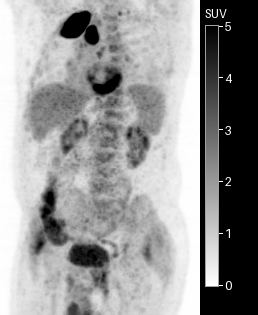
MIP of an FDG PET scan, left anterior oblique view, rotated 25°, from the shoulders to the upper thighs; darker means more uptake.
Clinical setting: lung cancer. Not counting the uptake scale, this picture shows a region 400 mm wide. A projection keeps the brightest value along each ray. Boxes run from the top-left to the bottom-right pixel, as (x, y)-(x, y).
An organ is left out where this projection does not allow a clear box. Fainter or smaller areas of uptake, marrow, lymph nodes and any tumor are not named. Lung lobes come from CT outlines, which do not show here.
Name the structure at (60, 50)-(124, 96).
Heart, peak above SUV 5, the top of the scale.
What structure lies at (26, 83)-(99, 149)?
Liver, projected value about SUV 2.3.
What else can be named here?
Left kidney: (120, 122)-(153, 168); peak SUV 4.8 in this picture
Spleen: (119, 83)-(165, 141); projected value about SUV 2.2
Urinary bladder: (66, 239)-(111, 272); peak above SUV 5, the top of the scale
Right kidney: (57, 116)-(90, 158); peak SUV 4.5 in this picture
Increased uptake in the chest, right of the midline covers (58, 10)-(93, 39) (peak above SUV 5, the top of the scale). A focus of increased uptake lies over the right gluteus minimus, at (35, 239)-(44, 249); peak SUV 4.9 in this picture. There is a focus of increased uptake in the chest, right of the midline (peak SUV 3.8 in this picture), at (95, 46)-(105, 59).
Further increased uptake at (40, 190)-(61, 237) (peak above SUV 5, the top of the scale) lies outside the named organs, though on this projection it may overlap them.